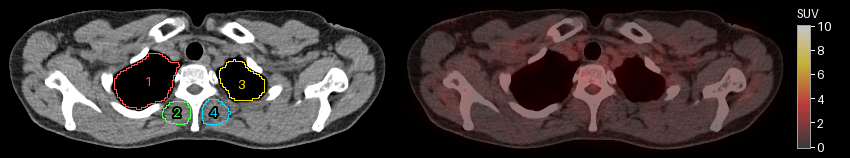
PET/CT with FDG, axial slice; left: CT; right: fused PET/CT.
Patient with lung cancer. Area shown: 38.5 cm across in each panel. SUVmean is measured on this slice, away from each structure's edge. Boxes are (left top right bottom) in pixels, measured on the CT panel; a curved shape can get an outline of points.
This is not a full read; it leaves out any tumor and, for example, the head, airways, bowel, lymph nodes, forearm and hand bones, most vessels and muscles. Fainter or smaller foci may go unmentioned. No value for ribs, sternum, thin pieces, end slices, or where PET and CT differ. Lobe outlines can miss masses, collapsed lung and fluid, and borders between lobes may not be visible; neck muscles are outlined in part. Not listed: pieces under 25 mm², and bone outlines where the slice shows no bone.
Lower neck and top of the chest.
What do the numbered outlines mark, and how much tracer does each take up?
1: right upper lobe, SUVmean about 0.5
2: right deep back muscles, SUVmean about 0.8
3: left upper lobe, SUVmean about 0.7
4: left deep back muscles, SUVmean about 0.7
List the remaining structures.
Left clavicle: (221 23 254 42); SUVmean about 0.7
Right clavicle: (148 19 183 41); SUVmean about 0.8
Left scapula: (304 68 347 130); SUVmean about 0.8
Right scapula: outline 55,70 61,71 95,106 80,102 73,105 73,129 65,126 61,109 63,94 45,82 49,73; SUVmean about 1.0
Vertebra: (176 65 216 130); SUVmean about 1.6
Right ribs: (131 48 147 63) and (102 74 111 90) and (112 104 160 117)
Left ribs: (246 59 261 72) and (211 74 216 82) and (266 87 281 100)